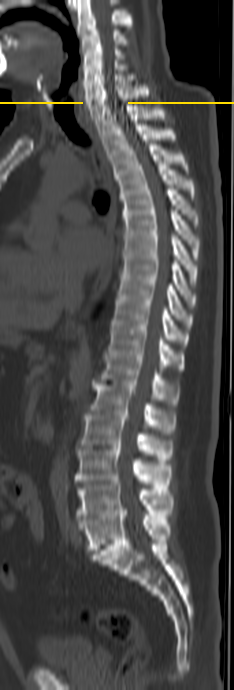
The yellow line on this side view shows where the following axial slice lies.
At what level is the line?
Level: C7.
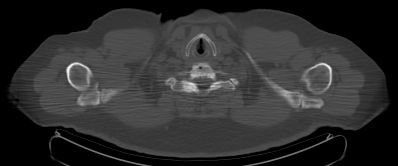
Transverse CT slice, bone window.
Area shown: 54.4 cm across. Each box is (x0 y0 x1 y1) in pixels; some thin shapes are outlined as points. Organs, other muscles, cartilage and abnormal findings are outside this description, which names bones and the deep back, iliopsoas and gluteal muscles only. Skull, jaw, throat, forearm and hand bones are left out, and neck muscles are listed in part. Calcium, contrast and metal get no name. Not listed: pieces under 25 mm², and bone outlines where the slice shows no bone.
C7 vertebra: (177 64 226 78) and (206 83 219 92) and (190 84 198 92). Part of T1: (171 80 194 91) and (214 80 234 90). The left 1st rib is at (230 78 238 84). Right 1st rib at (165 77 175 84). The left clavicle is at outline 271,83 287,91 297,91 299,94 299,105 297,107 293,106. The right clavicle is at (101 89 117 101). Left humerus at (301 62 332 95). Right humerus at (66 61 92 91). Left scapula at (299 89 322 107). The right scapula is at (78 84 100 105). The left deep back muscles are at (208 93 227 114). The right deep back muscles are at (174 93 196 113).